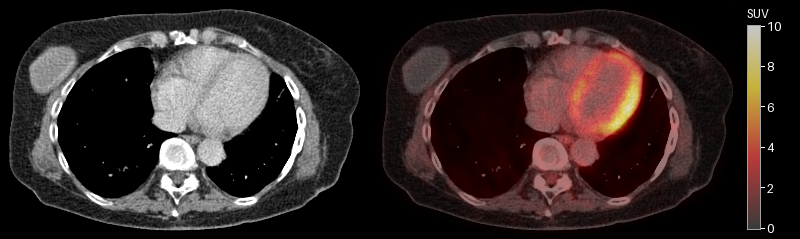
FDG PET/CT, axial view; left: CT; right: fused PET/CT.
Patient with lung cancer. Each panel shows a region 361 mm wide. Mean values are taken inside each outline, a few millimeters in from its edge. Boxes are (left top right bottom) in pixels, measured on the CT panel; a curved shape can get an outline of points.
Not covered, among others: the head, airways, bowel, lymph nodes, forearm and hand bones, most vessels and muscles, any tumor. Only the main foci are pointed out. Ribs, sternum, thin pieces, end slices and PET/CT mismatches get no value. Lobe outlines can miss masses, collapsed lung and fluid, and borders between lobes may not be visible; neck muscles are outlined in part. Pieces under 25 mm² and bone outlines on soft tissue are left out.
Chest.
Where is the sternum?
At (175 33 194 43).
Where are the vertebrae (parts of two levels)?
At (159 139 196 170) and (162 176 170 182) and (185 176 196 182) and (160 183 198 202).
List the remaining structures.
Left lower lobe: (206 106 296 196); SUVmean 0.7
Left deep back muscles: (182 192 225 213); SUVmean 1.1
Inferior vena cava: (153 112 185 131)
Right atrium: (151 74 198 128); SUVmean 1.7
Myocardium: outline 237,52 253,55 264,63 269,71 270,87 258,118 245,130 228,134 220,128 241,122 259,99 262,80 256,66 244,59 234,62 218,87 208,95 204,108 200,107 199,95 216,66; SUVmean 5.2
Left atrium: (202 111 218 128)
Right lower lobe: (59 102 172 198); SUVmean 0.7
Left ventricle: (203 60 261 127); SUVmean 2.6
Right middle lobe: (65 48 153 113); SUVmean 0.4
Right ventricle: (171 45 236 98); SUVmean 1.6
Left ribs: (244 43 255 50) and (285 77 298 98) and (297 108 304 130) and (294 133 305 151) and (277 154 293 181) and (234 197 255 204)
Aorta: (197 140 224 165); SUVmean 1.8
Left upper lobe: (268 75 295 111)
Right ribs: (99 49 114 61) and (62 80 73 94) and (51 102 61 116) and (49 125 56 141) and (59 154 68 173) and (86 192 112 204)
Right deep back muscles: (131 192 172 213); SUVmean 0.9